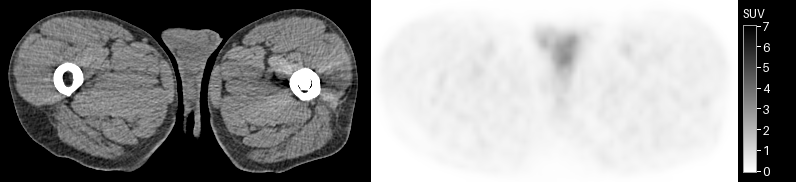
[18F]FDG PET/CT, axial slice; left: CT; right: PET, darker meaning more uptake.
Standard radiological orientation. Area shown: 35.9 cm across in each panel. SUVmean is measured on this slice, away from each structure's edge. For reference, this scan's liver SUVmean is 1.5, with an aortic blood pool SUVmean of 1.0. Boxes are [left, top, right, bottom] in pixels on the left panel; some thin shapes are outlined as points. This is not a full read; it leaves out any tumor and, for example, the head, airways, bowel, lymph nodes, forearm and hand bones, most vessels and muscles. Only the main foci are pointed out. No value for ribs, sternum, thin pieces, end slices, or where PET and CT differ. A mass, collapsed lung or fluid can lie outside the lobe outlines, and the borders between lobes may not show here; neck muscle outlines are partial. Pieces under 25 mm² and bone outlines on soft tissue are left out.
Upper thighs.
[{"structure": "left gluteus maximus", "location": "[271, 111, 329, 155]", "uptake": "SUVmean about 0.4"}, {"structure": "right gluteus maximus", "location": "[59, 117, 116, 153]", "uptake": "SUVmean about 0.4"}, {"structure": "left femur", "location": "[290, 68, 320, 100]", "uptake": "SUVmean about 0.5"}, {"structure": "right femur", "location": "[53, 62, 83, 95]", "uptake": "SUVmean about 0.5"}]